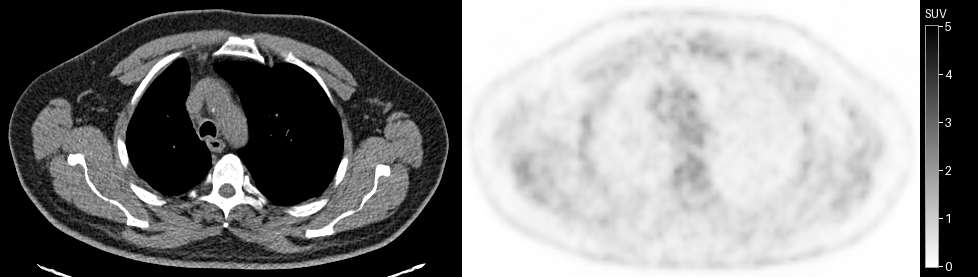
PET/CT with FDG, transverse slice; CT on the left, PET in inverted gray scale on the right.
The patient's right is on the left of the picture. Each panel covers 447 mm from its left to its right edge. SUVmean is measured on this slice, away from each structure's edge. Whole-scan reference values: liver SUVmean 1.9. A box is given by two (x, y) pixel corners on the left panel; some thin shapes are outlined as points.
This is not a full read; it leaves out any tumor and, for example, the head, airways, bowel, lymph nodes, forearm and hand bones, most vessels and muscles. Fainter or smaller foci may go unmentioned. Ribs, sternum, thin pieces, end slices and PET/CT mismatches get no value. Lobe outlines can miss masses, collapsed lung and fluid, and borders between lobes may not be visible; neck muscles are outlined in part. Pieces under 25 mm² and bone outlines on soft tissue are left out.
The slice passes through the chest.
Outlined structures:
Left lower lobe: (249, 166)-(325, 204); SUVmean 0.4, well below the liver
Left upper lobe: (216, 63)-(342, 186); SUVmean 0.4, well below the liver
Right upper lobe: (127, 59)-(211, 195); SUVmean 0.4, well below the liver
Aorta: (210, 90)-(246, 145); SUVmean 1.5, below the liver
Left deep back muscles: (232, 205)-(262, 229); SUVmean 0.7
Right deep back muscles: (186, 203)-(222, 227); SUVmean 0.7
Left scapula: outline (351, 210) (355, 211) (339, 219) (334, 224) (331, 233) (315, 236) (306, 234) (307, 230) (322, 228) (343, 213) and (357, 164)-(389, 210)
Right scapula: outline (78, 153) (84, 158) (88, 178) (96, 190) (102, 196) (119, 203) (133, 217) (146, 221) (146, 226) (128, 224) (124, 212) (116, 204) (97, 195) (86, 180) (84, 168) (78, 163) (72, 165) (68, 162) (71, 154)
Sternum: (218, 37)-(262, 61)
Vertebra: outline (226, 156) (242, 166) (240, 189) (260, 203) (258, 209) (249, 202) (236, 202) (226, 216) (223, 208) (215, 202) (198, 199) (212, 193) (216, 163); SUVmean 1.4
Right ribs: (132, 54)-(177, 102) and (118, 140)-(126, 165) and (132, 187)-(165, 204)
Left ribs: (286, 54)-(331, 99) and (335, 159)-(346, 184) and (244, 177)-(264, 201) and (287, 200)-(325, 215)